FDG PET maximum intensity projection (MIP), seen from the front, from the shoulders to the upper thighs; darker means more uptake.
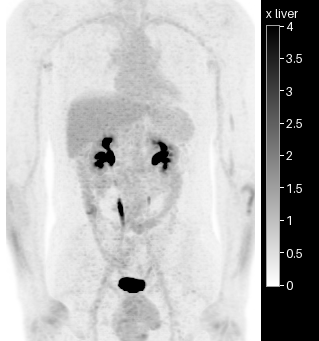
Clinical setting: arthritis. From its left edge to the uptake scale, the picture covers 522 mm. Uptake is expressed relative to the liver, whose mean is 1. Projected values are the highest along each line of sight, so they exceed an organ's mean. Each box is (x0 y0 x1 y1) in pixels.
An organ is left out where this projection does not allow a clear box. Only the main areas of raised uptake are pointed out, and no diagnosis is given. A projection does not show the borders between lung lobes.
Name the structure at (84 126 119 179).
Right kidney, peak above 4 times the liver's mean, the top of the scale.
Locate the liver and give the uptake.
At (64 95 155 164); projected value about 1.2 x the liver's mean.
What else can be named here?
Left kidney: (144 129 180 179); peak above 4 times the liver's mean, the top of the scale
Spleen: (145 103 193 142); projected value about 0.8 x the liver's mean
Urinary bladder: (116 275 148 295); peak above 4 times the liver's mean, the top of the scale
Further areas of uptake project over the abdomen or pelvis at (116 197 124 225); peak above 4 times the liver's mean, the top of the scale.